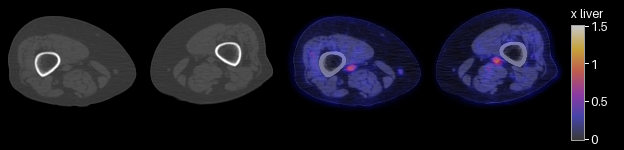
PET/CT with FDG, axial slice (bone window); left: CT; right: fused PET/CT.
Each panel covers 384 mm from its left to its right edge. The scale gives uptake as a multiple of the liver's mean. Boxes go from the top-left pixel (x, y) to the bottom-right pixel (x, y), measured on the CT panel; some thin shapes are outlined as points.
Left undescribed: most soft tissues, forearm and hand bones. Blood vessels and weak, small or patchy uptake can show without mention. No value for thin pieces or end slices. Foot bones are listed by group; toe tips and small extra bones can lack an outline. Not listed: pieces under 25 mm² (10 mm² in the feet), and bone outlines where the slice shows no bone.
The slice passes through the thighs.
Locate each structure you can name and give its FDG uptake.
| Structure | Location | Uptake |
|---|---|---|
| left femur | (215, 42) to (241, 66) | about 0.1 x liver |
| right femur | (34, 51) to (60, 76) | about 0.1 x liver |